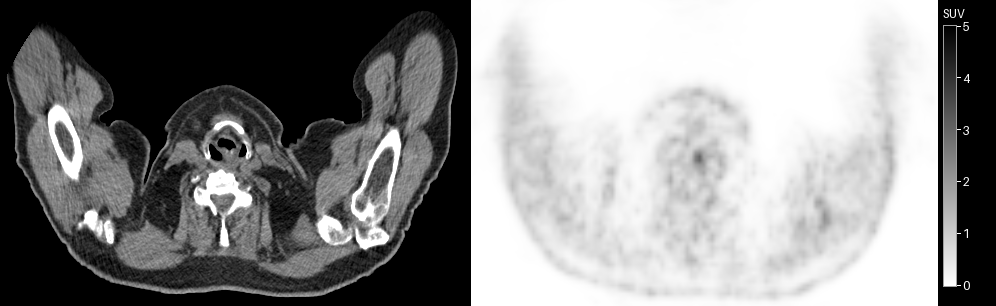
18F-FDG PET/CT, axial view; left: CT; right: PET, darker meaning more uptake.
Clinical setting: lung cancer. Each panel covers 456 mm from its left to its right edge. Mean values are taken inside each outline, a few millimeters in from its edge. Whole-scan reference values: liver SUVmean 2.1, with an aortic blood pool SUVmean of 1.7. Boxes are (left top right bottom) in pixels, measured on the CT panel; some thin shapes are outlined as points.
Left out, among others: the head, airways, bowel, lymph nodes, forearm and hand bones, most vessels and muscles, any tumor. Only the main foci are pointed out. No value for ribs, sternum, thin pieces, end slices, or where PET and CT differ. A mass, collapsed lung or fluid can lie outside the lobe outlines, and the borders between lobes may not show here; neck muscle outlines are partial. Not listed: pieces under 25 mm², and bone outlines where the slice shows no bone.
The slice passes through the middle of the neck.
Left deep back muscles (part), (231 217 256 250), SUVmean about 0.8. Right deep back muscles (part) (189 217 212 245): SUVmean about 0.8. Left clavicle, (316 216 350 243), SUVmean about 1.2. Right clavicle: (103 221 113 241). Left humerus (351 129 400 225): SUVmean about 0.8. Right humerus, (48 104 82 180), SUVmean about 0.9. Left scapula (354 223 387 249): SUVmean about 0.6. The right scapula is at (81 211 102 234). Cervical vertebrae (parts of three levels) (209 170 233 184) and (192 175 199 181) and (194 178 251 215) and (220 224 228 246): SUVmean about 1.0.